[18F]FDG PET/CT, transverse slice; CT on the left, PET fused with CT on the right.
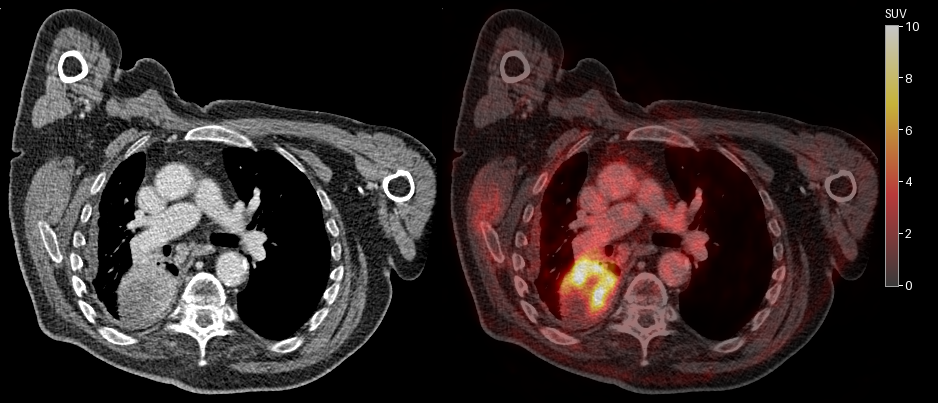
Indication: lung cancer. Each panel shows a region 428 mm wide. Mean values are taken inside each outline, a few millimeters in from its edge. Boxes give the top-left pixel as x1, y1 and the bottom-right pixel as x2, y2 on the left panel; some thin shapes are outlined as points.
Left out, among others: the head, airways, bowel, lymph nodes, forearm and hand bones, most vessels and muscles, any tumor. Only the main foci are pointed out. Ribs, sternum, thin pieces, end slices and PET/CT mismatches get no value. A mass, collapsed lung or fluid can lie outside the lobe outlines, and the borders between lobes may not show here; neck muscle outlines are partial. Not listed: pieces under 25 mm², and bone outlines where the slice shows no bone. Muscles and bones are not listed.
Thoracic level.
Left lower lobe, x1=238 y1=253 x2=328 y2=339, SUVmean 0.3. Right lower lobe: outline 127,252 129,257 120,267 119,259 107,270 102,268 100,271 102,279 109,277 101,287 103,290 109,284 108,293 104,295 109,298 106,302 99,298 92,282 100,270 100,261 111,260 and x1=107 y1=305 x2=116 y2=317 and x1=109 y1=266 x2=117 y2=276. Left upper lobe, x1=224 y1=149 x2=328 y2=263, SUVmean 0.6. The right upper lobe is at x1=98 y1=153 x2=145 y2=260, SUVmean 0.7. The aorta is at x1=155 y1=163 x2=193 y2=199 and x1=215 y1=250 x2=246 y2=285, SUVmean 2.4. Pulmonary artery, outline 203,180 216,184 226,205 239,216 250,235 263,235 262,255 255,252 251,243 227,232 205,212 201,212 199,219 189,228 165,242 149,246 141,243 140,236 150,216 174,204 193,201, SUVmean 2.2.
An area of increased uptake lies in the chest, right of the midline, covering x1=118 y1=250 x2=175 y2=313; peak above SUV 10, the top of the scale.